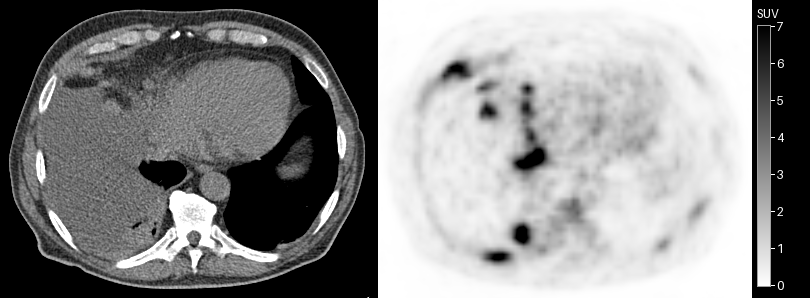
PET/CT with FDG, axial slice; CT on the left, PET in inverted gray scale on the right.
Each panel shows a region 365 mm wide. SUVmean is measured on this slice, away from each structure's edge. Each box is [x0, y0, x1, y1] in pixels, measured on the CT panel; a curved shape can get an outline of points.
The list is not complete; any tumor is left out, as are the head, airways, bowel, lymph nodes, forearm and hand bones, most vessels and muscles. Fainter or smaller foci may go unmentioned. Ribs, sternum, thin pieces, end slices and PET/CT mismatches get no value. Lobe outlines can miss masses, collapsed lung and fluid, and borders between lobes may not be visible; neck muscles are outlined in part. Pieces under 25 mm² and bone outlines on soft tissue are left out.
Thoracic level.
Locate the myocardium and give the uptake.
Outline 268,65 284,71 290,80 291,107 287,125 281,139 268,152 254,158 235,158 231,151 258,145 274,129 285,98 283,80 276,75 260,78 251,86 238,109 218,126 216,133 209,129 209,119 243,80; SUVmean about 1.7.
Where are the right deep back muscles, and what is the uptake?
At [140, 254, 190, 275]; SUVmean about 0.8.
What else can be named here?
Right ribs: [38, 77, 54, 112] and [37, 153, 44, 182] and [49, 211, 76, 249] and outline 171,228 175,237 160,257 133,266 119,266 119,263 153,247
Spleen: [286, 166, 296, 170]
Left ventricle: [217, 76, 284, 150]; SUVmean about 1.8
Left atrium: [195, 137, 230, 155]
Aorta: [200, 171, 230, 199]; SUVmean about 1.4
Left deep back muscles: [200, 253, 251, 273]; SUVmean about 0.8
Left lower lobe: [225, 105, 338, 249]; SUVmean about 0.6
Right ventricle: [174, 59, 267, 121]; SUVmean about 1.4
Left ribs: [306, 62, 327, 89] and [337, 128, 344, 158] and [314, 193, 338, 233] and outline 213,226 242,247 257,253 273,254 276,258 260,261 227,252 212,235
Right atrium: [148, 96, 205, 149]; SUVmean about 1.8
Left upper lobe: [292, 57, 330, 107]; SUVmean about 0.4
Vertebrae (parts of two levels): [165, 191, 224, 259] and [189, 250, 201, 266]
Increased uptake in the chest, right of the midline, next to the right atrium covers [132, 82, 175, 180] (peak over SUV 7, where the scale ends). A focus of increased uptake lies in the chest, right of the midline, next to a right rib, at [131, 221, 157, 248]; peak over SUV 7, where the scale ends. There is a focus of increased uptake in the chest, right of the midline (peak over SUV 7, where the scale ends), at [57, 59, 97, 84]. There is a focus of increased uptake in the chest, right of the midline, next to a right rib (peak over SUV 7, where the scale ends), at [102, 249, 135, 264]. A focus of increased uptake lies in the chest, right of the midline, at [100, 98, 121, 120]; peak SUV 6.8 in this picture. There is a focus of increased uptake in the chest, right of the midline (peak SUV 5.2 in this picture), at [98, 79, 121, 93].